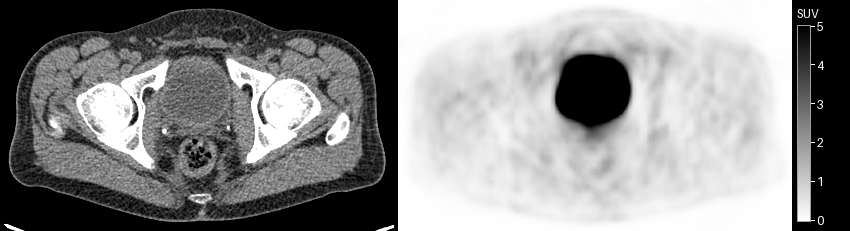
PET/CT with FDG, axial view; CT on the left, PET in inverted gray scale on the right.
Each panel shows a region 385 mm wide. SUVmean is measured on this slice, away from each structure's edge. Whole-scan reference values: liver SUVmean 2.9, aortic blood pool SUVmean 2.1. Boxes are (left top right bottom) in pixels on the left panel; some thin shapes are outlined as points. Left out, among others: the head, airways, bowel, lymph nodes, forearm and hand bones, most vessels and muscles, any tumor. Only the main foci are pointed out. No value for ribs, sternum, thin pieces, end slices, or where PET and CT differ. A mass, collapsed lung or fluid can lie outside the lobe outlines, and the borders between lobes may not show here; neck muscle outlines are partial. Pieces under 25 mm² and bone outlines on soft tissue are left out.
Pelvic level.
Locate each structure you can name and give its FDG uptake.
| Structure | Location | Uptake |
|---|---|---|
| urinary bladder | (161 58 230 124) | peak above SUV 5, the top of the scale |
| left femoral artery | (269 50 279 55) | - |
| right femoral artery | (120 48 129 58) | - |
| left femoral vein | (257 51 269 63) | - |
| right femoral vein | (129 51 140 63) | - |
| left gluteus maximus | (224 142 359 201) | SUVmean 0.6 |
| right gluteus maximus | outline 41,136 102,153 132,172 162,182 176,193 176,203 163,206 97,181 49,171 38,160 37,141 | SUVmean 0.5 |
| right gluteus medius | (30 84 54 132) | SUVmean 0.9 |
| right gluteus minimus | (50 105 59 121) | - |
| left iliopsoas | (280 50 310 74) | SUVmean 0.6 |
| right iliopsoas | (89 50 120 74) | SUVmean 0.6 |
| left acetabulum, superior pubic ramus and ischium | outline 227,58 273,76 273,81 257,99 257,109 264,121 267,120 265,115 270,122 294,133 290,140 251,163 247,161 247,155 255,140 250,104 252,93 230,78 | SUVmean 0.8 |
| right hip bone around the acetabulum | outline 164,61 169,64 165,81 156,90 150,90 143,101 142,144 151,159 151,166 146,167 131,155 104,143 100,136 128,127 137,115 137,102 121,89 121,82 153,70 | SUVmean 0.9 |
| coccyx or lowest sacrum | (192 193 209 203) | - |
| left femur | (262 78 324 131) and (326 111 349 144) | SUVmean 0.5 |
| right femur | (76 83 132 136) and (49 116 61 133) | SUVmean 0.6 |